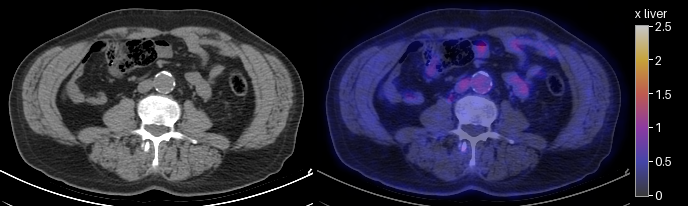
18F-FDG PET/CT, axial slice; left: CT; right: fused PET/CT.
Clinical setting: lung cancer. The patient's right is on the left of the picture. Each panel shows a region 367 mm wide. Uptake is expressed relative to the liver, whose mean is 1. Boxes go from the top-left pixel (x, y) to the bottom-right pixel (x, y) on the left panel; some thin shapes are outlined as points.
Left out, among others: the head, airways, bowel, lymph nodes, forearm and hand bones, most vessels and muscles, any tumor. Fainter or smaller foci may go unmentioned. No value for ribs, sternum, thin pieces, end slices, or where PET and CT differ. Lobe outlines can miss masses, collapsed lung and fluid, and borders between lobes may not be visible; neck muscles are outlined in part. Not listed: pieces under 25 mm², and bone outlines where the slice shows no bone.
The slice passes through the abdomen.
| Structure | Location | Uptake |
|---|---|---|
| aorta | (154, 72) to (175, 92) | about 0.7 x liver |
| IVC | (137, 79) to (153, 92) | - |
| left paraspinal muscles | (161, 143) to (216, 180) | about 0.2 x liver |
| right paraspinal muscles | (92, 140) to (151, 178) | about 0.3 x liver |
| left psoas muscle | (181, 102) to (208, 134) | about 0.2 x liver |
| right psoas muscle | (105, 99) to (134, 130) | about 0.3 x liver |
| vertebra | (138, 96) to (179, 126) and outline (140, 129) (156, 138) (170, 132) (179, 133) (183, 136) (181, 138) (171, 136) (167, 140) (159, 141) (157, 163) (154, 165) (154, 142) (135, 132) | about 0.4 x liver |